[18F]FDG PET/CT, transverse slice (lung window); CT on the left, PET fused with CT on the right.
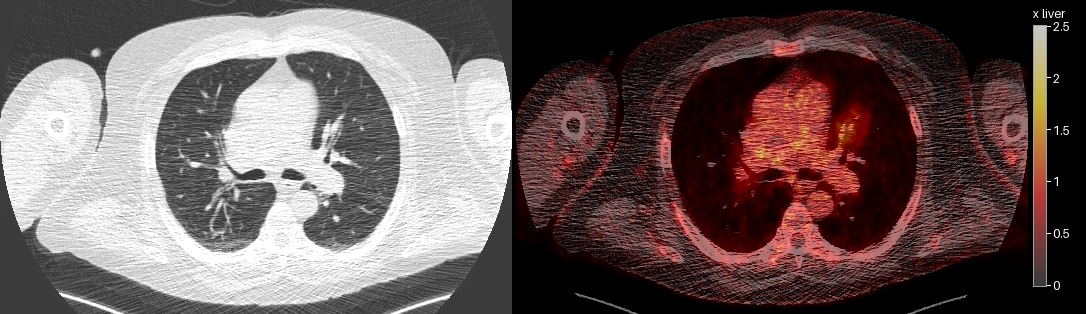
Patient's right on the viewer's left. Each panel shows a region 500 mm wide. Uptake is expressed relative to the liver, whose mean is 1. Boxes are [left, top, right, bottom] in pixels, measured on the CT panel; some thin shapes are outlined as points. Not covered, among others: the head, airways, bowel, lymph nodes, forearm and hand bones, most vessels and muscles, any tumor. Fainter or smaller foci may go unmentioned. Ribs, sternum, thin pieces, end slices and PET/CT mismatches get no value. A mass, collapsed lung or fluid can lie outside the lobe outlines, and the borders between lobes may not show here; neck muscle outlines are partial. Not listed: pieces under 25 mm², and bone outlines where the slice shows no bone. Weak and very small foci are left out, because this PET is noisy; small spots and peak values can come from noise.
Thoracic level.
Left lower lobe, [301, 184, 386, 250], mean uptake 0.2 times the liver's. The right lower lobe is at outline 264,182 271,185 274,195 257,235 249,244 230,252 252,232 256,222 258,184. The left upper lobe is at [284, 53, 398, 207], mean uptake 0.3 times the liver's. Right upper lobe, [155, 59, 274, 250], mean uptake 0.2 times the liver's. Aorta [236, 91, 269, 124] and [290, 190, 315, 218]: mean uptake 0.9 times the liver's. Pulmonary artery, [251, 84, 311, 162] and [323, 171, 341, 190], mean uptake 1.0 times the liver's. Left deep back muscles, [288, 257, 319, 274], mean uptake 0.4 times the liver's. The right deep back muscles are at [243, 255, 278, 274], mean uptake 0.4 times the liver's. Left humerus [485, 114, 511, 142]: mean uptake 0.3 times the liver's. The right humerus is at [45, 111, 69, 139], mean uptake 0.2 times the liver's. Left scapula at [403, 238, 424, 255]. Right scapula at [144, 246, 166, 261]. Sternum at [257, 39, 289, 55]. Vertebrae (parts of two levels) outline 276,206 290,210 296,226 295,240 314,254 313,259 296,253 269,253 254,262 249,261 251,254 268,240 266,221 and [280, 257, 286, 266]: mean uptake 0.8 times the liver's. Right ribs at [145, 134, 154, 166] and outline 159,208 196,248 220,255 220,259 228,260 230,255 247,248 263,229 266,237 246,259 208,262 196,258 180,245. The left ribs are at [394, 106, 405, 135] and outline 403,187 402,200 390,227 376,245 364,253 340,260 320,259 298,240 299,228 311,243 327,252 358,252 376,239.